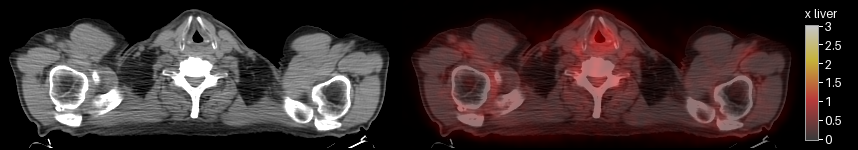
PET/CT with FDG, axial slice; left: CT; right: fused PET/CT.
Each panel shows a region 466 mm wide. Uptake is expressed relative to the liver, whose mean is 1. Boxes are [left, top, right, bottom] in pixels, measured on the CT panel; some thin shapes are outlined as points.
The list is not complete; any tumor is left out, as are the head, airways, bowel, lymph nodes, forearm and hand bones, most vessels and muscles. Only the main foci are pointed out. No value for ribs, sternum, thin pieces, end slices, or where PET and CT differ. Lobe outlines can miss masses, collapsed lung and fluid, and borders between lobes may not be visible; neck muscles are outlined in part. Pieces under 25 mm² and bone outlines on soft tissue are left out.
Level of the lower cervical spine.
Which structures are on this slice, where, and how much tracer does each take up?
Left deep back muscles (part), [202, 93, 225, 116], mean uptake 0.4 times the liver's. Right deep back muscles (part) [162, 89, 187, 113]: mean uptake 0.4 times the liver's. Left clavicle, [285, 99, 312, 121], mean uptake 0.3 times the liver's. The right clavicle is at [91, 90, 120, 113], mean uptake 0.4 times the liver's. The left humerus is at [312, 75, 350, 119], mean uptake 0.2 times the liver's. The right humerus is at [49, 65, 88, 110], mean uptake 0.2 times the liver's. The left scapula is at [312, 110, 339, 129]. The right scapula is at [56, 111, 80, 125] and [93, 72, 98, 81], mean uptake 0.4 times the liver's. Cervical vertebrae (parts of two levels): [181, 58, 208, 72] and outline 181,65 191,73 198,73 209,65 212,69 208,71 210,75 217,73 215,72 226,74 199,94 195,117 191,116 191,95 175,84 169,75 163,74 164,70 179,73.